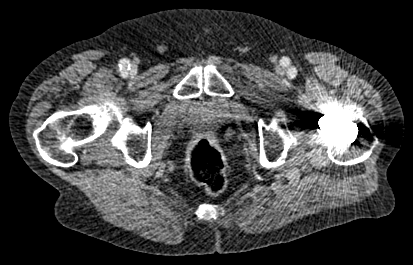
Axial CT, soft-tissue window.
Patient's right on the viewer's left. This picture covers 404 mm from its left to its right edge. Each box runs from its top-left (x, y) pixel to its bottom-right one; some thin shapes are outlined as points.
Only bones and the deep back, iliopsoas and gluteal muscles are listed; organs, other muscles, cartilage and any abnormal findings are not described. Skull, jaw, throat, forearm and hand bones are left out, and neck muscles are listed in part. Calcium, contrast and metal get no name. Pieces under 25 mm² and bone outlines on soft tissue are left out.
Pelvis.
Anatomy:
Left pelvic bone: (258, 119) to (296, 167)
Left pubis: (204, 65) to (233, 97)
Right ischium: (113, 122) to (151, 167)
Right pubis: (174, 67) to (202, 98)
Coccyx or lowest sacrum: (195, 204) to (217, 218)
Left femur: (318, 111) to (376, 165)
Right femur: (33, 100) to (126, 166)
Left gluteus maximus: (232, 174) to (373, 230)
Right gluteus maximus: (67, 171) to (182, 241)
Left iliopsoas muscle: (306, 81) to (323, 98)
Right iliopsoas muscle: (84, 70) to (116, 93)